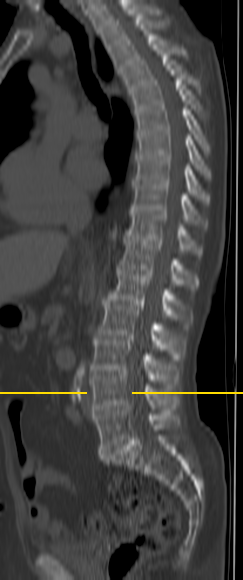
The yellow line on this side view shows where the following axial slice lies.
The slice is at L4.
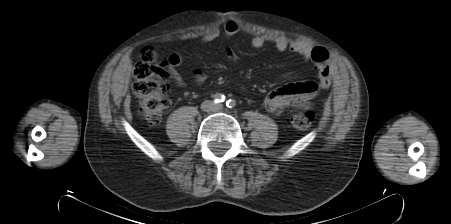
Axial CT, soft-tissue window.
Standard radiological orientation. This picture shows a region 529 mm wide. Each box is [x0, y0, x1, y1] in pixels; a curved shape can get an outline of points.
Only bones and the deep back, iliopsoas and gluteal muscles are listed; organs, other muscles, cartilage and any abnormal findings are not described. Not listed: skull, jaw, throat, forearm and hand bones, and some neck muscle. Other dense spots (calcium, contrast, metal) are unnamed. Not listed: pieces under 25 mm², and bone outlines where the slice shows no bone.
On this slice:
- L4 vertebra: [195, 113, 253, 179]
- Left ilium: outline 310,133 313,133 314,136 302,149 292,155 287,153 294,144
- Right ilium: outline 125,122 154,149 158,157 152,158 132,140 125,128
- Left deep back muscles: [224, 159, 275, 196]
- Right deep back muscles: [166, 158, 214, 194]
- Left psoas: [246, 113, 275, 146]
- Right psoas: [167, 107, 196, 144]